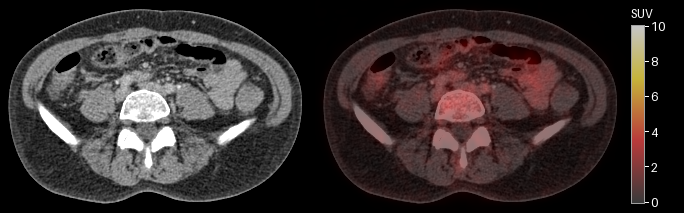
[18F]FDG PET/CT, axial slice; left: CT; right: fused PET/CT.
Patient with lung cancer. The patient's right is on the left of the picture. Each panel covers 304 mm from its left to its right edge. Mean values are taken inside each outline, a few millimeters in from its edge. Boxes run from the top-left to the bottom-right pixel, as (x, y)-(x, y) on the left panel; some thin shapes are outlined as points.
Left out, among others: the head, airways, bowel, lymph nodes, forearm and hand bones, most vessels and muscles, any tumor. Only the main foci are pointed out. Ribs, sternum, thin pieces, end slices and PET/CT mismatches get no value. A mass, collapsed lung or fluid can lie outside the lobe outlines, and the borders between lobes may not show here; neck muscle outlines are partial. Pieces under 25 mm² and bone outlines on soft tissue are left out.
Lower abdomen, at the iliac crests.
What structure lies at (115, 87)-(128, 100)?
Right common iliac vein.
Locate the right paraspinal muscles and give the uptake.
At (84, 141)-(141, 182); mean SUV 0.6.
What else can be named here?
Right psoas muscle: (81, 87)-(115, 120); mean SUV 0.8
Left iliac vein: (139, 81)-(166, 95)
Left paraspinal muscles: (155, 141)-(209, 182); mean SUV 0.6
Vertebra: (121, 90)-(169, 122) and (121, 133)-(141, 149) and (152, 133)-(172, 149) and (146, 155)-(151, 165); mean SUV 2.2
Left iliac artery: (164, 83)-(175, 92)
Right iliac bone: outline (38, 101) (78, 139) (78, 143) (70, 145) (65, 142) (45, 123) (39, 114); mean SUV 1.0
Left psoas muscle: (175, 84)-(211, 117); mean SUV 0.6
Right iliac artery: (119, 75)-(132, 86)
Left iliac bone: outline (250, 118) (254, 118) (254, 120) (243, 131) (230, 138) (228, 142) (218, 143) (218, 136) (221, 133)